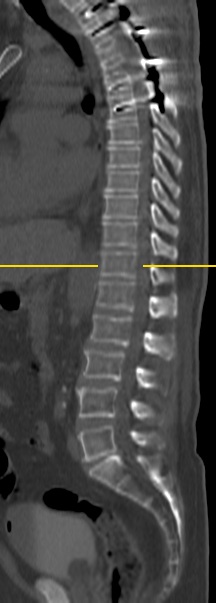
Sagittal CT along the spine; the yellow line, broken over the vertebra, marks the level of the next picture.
The line runs through the body of T12.
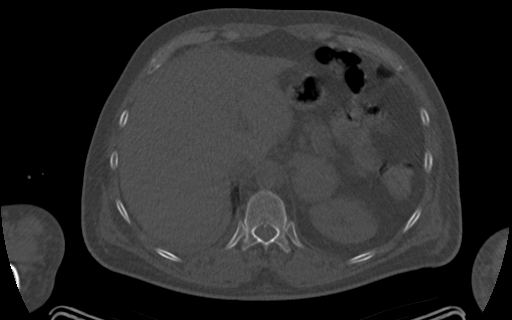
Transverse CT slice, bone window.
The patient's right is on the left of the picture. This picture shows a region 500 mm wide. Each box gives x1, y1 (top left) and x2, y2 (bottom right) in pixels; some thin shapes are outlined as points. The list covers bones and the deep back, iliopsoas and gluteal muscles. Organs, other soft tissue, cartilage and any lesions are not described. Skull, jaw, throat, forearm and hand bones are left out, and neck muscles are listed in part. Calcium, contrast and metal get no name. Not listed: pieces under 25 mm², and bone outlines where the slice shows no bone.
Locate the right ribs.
At x1=147 y1=59 x2=159 y2=73 and x1=120 y1=111 x2=126 y2=127 and x1=111 y1=153 x2=117 y2=169 and x1=117 y1=200 x2=130 y2=224 and x1=228 y1=223 x2=244 y2=247 and x1=157 y1=248 x2=180 y2=261.
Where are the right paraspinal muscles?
At x1=194 y1=250 x2=260 y2=283.
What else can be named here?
Left paraspinal muscles: x1=272 y1=251 x2=336 y2=283
Left ribs: x1=421 y1=110 x2=428 y2=126 and x1=425 y1=151 x2=431 y2=172 and x1=403 y1=210 x2=419 y2=232 and x1=287 y1=223 x2=301 y2=246 and x1=349 y1=253 x2=373 y2=262
T12: x1=241 y1=190 x2=289 y2=252